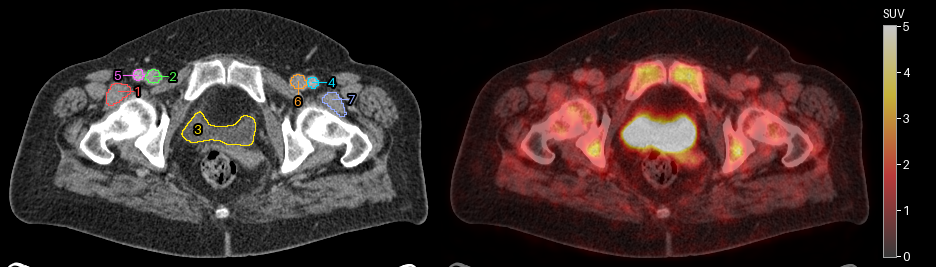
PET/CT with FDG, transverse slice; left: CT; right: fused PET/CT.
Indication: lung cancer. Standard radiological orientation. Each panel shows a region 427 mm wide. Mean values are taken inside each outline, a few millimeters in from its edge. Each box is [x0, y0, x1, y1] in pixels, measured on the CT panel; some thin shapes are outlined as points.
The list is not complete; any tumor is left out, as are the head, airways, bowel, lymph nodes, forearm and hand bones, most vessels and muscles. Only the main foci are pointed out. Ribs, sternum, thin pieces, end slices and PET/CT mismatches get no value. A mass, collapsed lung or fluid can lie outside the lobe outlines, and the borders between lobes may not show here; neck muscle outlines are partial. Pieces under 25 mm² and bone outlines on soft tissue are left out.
Pelvic level.
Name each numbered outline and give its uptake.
1: right iliopsoas, SUVmean 1.4
2: right femoral vein
3: urinary bladder, peak above SUV 5, the top of the scale
4: left femoral artery
5: right femoral artery
6: left femoral vein
7: left iliopsoas, SUVmean 1.2
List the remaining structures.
Left gluteus maximus: [247, 169, 389, 222]; SUVmean 0.7
Right gluteus maximus: [63, 163, 198, 222]; SUVmean 0.8
Left hip bone around the acetabulum: [281, 117, 313, 173]; SUVmean 2.3
Left pubic bone: [228, 62, 265, 101]; SUVmean 3.1
Right pubic bone: [185, 60, 225, 99]; SUVmean 2.8
Right hip bone around the acetabulum: [134, 113, 168, 167]; SUVmean 2.3
Coccyx or lowest sacrum: [217, 208, 228, 218]
Left femur: [296, 106, 371, 166]; SUVmean 1.4
Right femur: [80, 98, 155, 163]; SUVmean 1.5